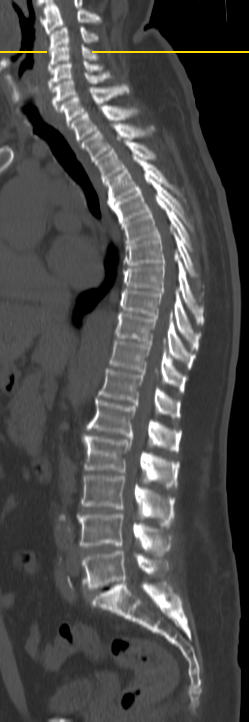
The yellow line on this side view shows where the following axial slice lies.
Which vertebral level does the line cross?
Level: C4.
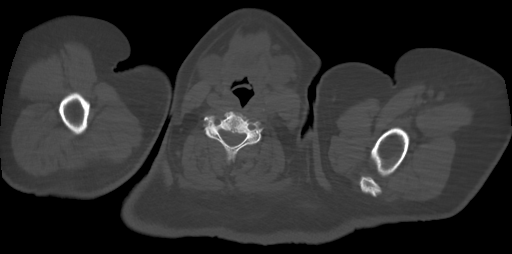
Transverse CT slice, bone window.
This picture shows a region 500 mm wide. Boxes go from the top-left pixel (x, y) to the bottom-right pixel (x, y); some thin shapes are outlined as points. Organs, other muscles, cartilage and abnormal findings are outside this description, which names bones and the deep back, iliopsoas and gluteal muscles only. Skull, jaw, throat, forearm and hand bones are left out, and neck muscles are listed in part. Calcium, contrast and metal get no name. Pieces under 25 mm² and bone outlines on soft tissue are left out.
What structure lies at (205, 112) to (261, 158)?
C4.
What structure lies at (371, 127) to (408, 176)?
Left humerus.
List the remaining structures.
Left scapula: (359, 177) to (380, 195)
Right humerus: (59, 91) to (89, 134)